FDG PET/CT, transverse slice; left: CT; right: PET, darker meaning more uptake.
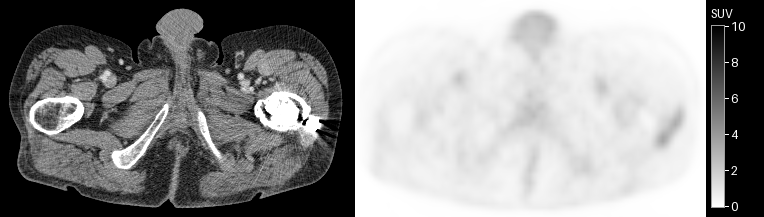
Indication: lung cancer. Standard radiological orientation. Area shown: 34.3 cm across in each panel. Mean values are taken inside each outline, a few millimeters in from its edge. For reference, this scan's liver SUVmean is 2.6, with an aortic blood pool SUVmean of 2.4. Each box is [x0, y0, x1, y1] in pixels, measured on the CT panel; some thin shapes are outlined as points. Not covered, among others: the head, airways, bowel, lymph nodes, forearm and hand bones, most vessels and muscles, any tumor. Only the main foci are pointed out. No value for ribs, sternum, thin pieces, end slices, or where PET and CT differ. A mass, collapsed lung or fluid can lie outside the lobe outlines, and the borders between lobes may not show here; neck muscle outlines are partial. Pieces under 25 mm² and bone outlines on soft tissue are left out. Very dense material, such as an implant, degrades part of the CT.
Pelvic level.
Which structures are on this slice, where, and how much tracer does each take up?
Structures:
Left gluteus maximus: [201, 147, 300, 195]; SUVmean about 0.9
Right gluteus maximus: [30, 137, 143, 190]; SUVmean about 0.7
Right iliopsoas: [74, 82, 94, 99]; SUVmean about 1.1
Left inferior pubic (ischiopubic) ramus and ischium: [197, 112, 219, 158]
Right inferior pubic (ischiopubic) ramus and ischium: outline 166,104 166,114 143,153 130,167 119,167 113,160 114,151 136,142; SUVmean about 1.3
Left femur: [255, 91, 315, 131]; SUVmean about 1.0
Right femur: [28, 96, 83, 134]; SUVmean about 0.8